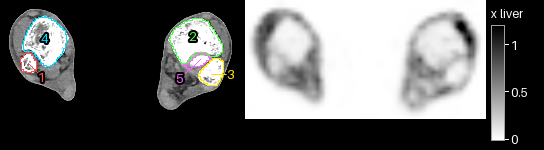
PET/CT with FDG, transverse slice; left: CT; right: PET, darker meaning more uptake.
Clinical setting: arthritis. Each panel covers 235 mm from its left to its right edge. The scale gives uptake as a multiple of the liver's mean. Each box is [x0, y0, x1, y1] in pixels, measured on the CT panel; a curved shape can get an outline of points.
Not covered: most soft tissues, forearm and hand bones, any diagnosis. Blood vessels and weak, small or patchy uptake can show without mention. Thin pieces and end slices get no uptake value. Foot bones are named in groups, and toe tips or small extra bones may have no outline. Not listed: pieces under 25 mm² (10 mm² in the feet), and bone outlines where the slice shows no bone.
Ankle or foot level.
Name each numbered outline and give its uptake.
1: right fibula, mean uptake 0.2 times the liver's
2: left tibia, mean uptake 0.1 times the liver's
3: left fibula, mean uptake 0.1 times the liver's
4: right tibia, mean uptake 0.1 times the liver's
5: left tarsal bones
Focal uptake in the left ankle or foot, next to the left tibia, at [211, 20, 228, 46]: peak above 1.2 times the liver's mean, the top of the scale. Blood vessels and other physiologic uptake can look like this, as can disease.